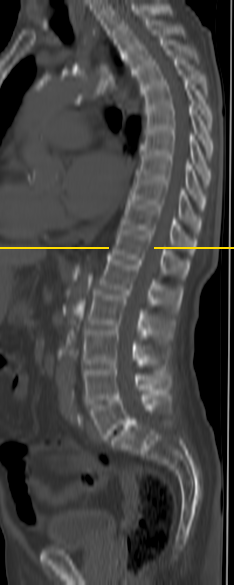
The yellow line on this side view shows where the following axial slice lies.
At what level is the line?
The slice is at T12.
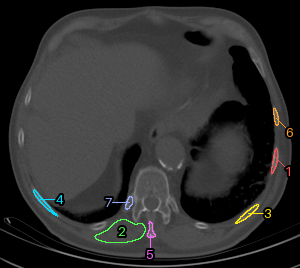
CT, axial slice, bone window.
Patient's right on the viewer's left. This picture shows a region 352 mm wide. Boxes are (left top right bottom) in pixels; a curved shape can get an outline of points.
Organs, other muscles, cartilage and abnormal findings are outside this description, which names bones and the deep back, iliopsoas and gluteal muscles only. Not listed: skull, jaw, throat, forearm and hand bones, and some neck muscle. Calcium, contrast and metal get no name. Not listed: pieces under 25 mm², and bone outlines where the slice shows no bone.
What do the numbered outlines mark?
1: left 9th rib
2: right deep back muscles
3: left 10th rib
4: right 10th rib
5: T11 vertebra
6: left 8th rib
7: right 12th rib
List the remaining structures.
T12 vertebra: (132 167 170 224)
Left 7th rib: (253 58 264 77)
Left 11th rib: (194 222 207 228)
Left 12th rib: (170 198 177 211)
Right 8th rib: (25 89 30 105)
Right 9th rib: (18 129 23 146)
Right 11th rib: (91 222 106 229)
Left deep back muscles: (157 220 214 246)